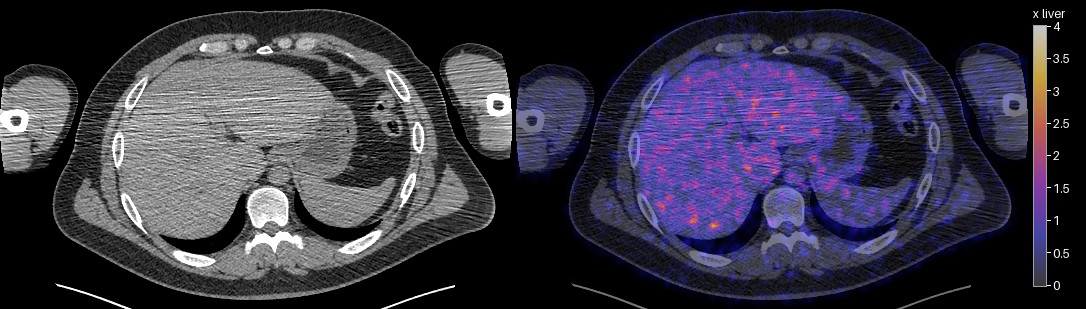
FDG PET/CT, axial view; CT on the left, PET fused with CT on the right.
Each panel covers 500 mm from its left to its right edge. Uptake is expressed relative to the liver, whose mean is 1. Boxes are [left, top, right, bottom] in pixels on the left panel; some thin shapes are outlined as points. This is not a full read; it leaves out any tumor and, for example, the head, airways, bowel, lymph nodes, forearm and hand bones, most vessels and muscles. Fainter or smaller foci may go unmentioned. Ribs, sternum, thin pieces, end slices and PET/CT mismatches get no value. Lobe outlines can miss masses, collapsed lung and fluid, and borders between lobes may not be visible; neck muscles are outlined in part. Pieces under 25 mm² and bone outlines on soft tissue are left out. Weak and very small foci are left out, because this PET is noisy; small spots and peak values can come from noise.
Lower chest and upper abdomen.
| Structure | Location | Uptake |
|---|---|---|
| liver | [124, 60, 332, 237] | here 1.0 times the whole liver's mean |
| lower lobe of the left lung | outline 296,192 304,207 327,225 354,228 378,222 357,239 330,239 316,233 298,216 | - |
| lower lobe of the right lung | outline 241,195 244,197 243,224 231,242 220,250 192,253 170,244 164,237 194,240 215,234 229,221 | about 0.3 x liver |
| spleen | [301, 179, 393, 225] | about 0.6 x liver |
| stomach with its contents | [288, 99, 355, 181] | about 0.6 x liver; within 1 cm of its outline or inside it: up to 2.4 x liver |
| aorta | [269, 165, 291, 185] | about 0.9 x liver |
| IVC | [242, 168, 251, 174] | - |
| left paraspinal muscles | [280, 244, 330, 268] | about 0.3 x liver |
| right paraspinal muscles | [221, 246, 271, 274] | about 0.2 x liver |
| left humerus | [486, 93, 510, 116] | about 0.3 x liver |
| right humerus | [0, 109, 28, 132] | about 0.2 x liver |
| sternum | [258, 46, 271, 53] | - |
| vertebra | [248, 187, 287, 228] and [244, 232, 302, 253] | about 0.5 x liver |
| right ribs | [124, 80, 145, 108] and [112, 133, 123, 168] and [121, 195, 146, 233] and [175, 252, 214, 265] | - |
| left ribs | [388, 70, 410, 100] and [412, 123, 424, 152] and [400, 173, 414, 206] and [338, 232, 379, 253] | - |